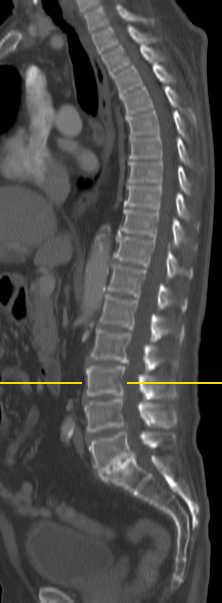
Sagittal CT along the spine; the yellow line, broken over the vertebra, marks the level of the next picture.
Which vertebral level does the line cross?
The line crosses the L3 vertebral body.
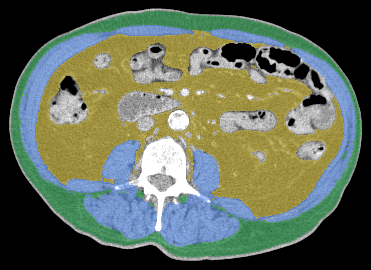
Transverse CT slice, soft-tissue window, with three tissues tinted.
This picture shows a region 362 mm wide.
Cross-sectional areas at the third lumbar vertebra:
Blue: skeletal muscle, 150 cm²
Yellow: visceral fat, 244 cm²
Green: subcutaneous fat, 109 cm²